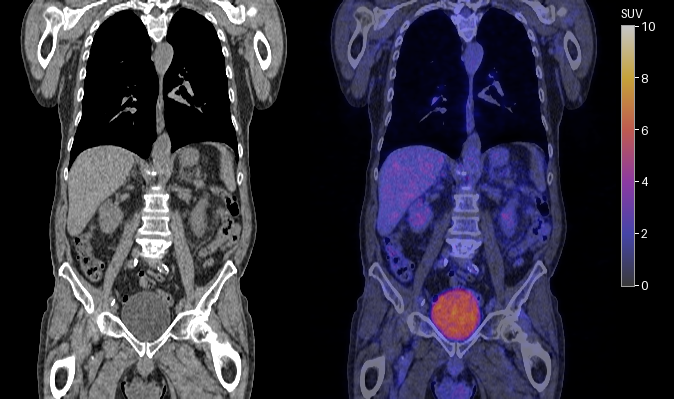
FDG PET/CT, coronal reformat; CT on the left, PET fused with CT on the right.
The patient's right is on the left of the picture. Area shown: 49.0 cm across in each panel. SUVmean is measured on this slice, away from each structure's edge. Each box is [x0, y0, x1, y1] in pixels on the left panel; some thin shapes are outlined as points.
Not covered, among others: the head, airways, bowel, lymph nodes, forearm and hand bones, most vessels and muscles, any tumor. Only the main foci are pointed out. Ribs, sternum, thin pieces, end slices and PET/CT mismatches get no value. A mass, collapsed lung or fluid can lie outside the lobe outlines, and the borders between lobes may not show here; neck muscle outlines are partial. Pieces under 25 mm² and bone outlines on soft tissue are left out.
The plane lies in the middle of the trunk.
Left adrenal gland at [176, 167, 187, 181]. The right adrenal gland is at [126, 163, 135, 181]. The urinary bladder is at [121, 296, 169, 340], peak SUV 7.0 in this picture. Left kidney at [190, 199, 206, 231]. Right kidney [99, 200, 121, 231]: SUVmean 2.5. Liver, [66, 144, 133, 235], SUVmean 2.4. The left lower lobe is at [163, 54, 237, 153], SUVmean 0.4. Right lower lobe, [69, 62, 157, 166], SUVmean 0.4. Right middle lobe at [84, 90, 101, 98]. Left upper lobe [166, 7, 226, 80]: SUVmean 0.4. Right upper lobe [84, 11, 150, 91]: SUVmean 0.4. Pancreas: [193, 180, 203, 186]. Spleen outline 210,142 218,142 229,152 232,159 232,175 236,185 234,190 229,190 221,179 221,152: SUVmean 1.1. The stomach is at [178, 146, 198, 166], SUVmean 2.0. Aorta, [152, 133, 170, 173] and [154, 43, 173, 74], SUVmean 1.8. The left iliac artery is at [157, 264, 167, 271] and [179, 298, 183, 304]. The right iliac artery is at [127, 259, 137, 267]. Right external iliac artery: [109, 296, 114, 304]. Left iliac vein at [148, 259, 161, 267]. The left external iliac vein is at [176, 303, 181, 312]. The right iliac vein is at [131, 247, 140, 256]. Right external iliac vein: [110, 303, 116, 312]. Pulmonary artery: [184, 79, 189, 87]. The left gluteus medius is at [227, 285, 239, 319], SUVmean 0.7. The right gluteus medius is at [54, 296, 62, 319]. The left gluteus minimus is at [216, 283, 229, 325], SUVmean 0.6. Right gluteus minimus, [63, 281, 75, 314], SUVmean 0.6. Left iliopsoas, outline 174,215 177,215 179,219 187,252 189,253 194,286 200,287 207,283 220,268 215,282 204,292 192,308 185,308 184,306 186,292 176,256 176,247 174,246 174,232 172,229 and [208, 358, 212, 368], SUVmean 0.7. The right iliopsoas is at outline 130,221 133,223 131,243 114,273 114,278 108,290 108,308 102,312 96,312 93,298 80,284 78,277 79,275 92,287 100,288 102,286 104,277 120,244 124,229 and [75, 335, 89, 359], SUVmean 0.8. Left ilium, acetabulum and pubic bone outline 227,260 232,262 236,271 223,281 218,297 211,303 207,316 195,322 187,338 168,336 161,346 154,350 151,357 148,357 146,355 146,345 165,332 178,313 192,311 196,308 205,292 216,282: SUVmean 0.9. Right hip bone outline 101,313 110,313 113,317 119,318 126,329 138,341 143,343 142,355 139,355 124,336 113,336 101,331 98,325 98,317: SUVmean 1.2. Right ilium outline 64,262 67,262 79,284 89,294 92,302 91,312 87,312 84,303 75,297 68,279 59,274: SUVmean 1.0. Left femur, [190, 322, 240, 391], SUVmean 0.5. Right femur [50, 354, 74, 398]: SUVmean 0.4. Left humerus, [254, 30, 270, 70] and [246, 6, 256, 16], SUVmean 0.7. Right humerus, [37, 4, 63, 68], SUVmean 0.5. The left scapula is at [208, 0, 245, 23], SUVmean 0.9. Right scapula, [63, 4, 94, 29], SUVmean 0.9. Vertebrae (parts of 7 levels) [148, 0, 159, 3] and [131, 0, 152, 12] and [157, 0, 178, 8] and [148, 15, 165, 33] and [150, 34, 164, 40] and [144, 195, 167, 211] and [140, 217, 168, 233] and [136, 238, 170, 256]: SUVmean 1.6. Right ribs: outline 127,2 130,2 131,6 127,6 126,8 120,8 119,10 110,12 109,14 106,14 104,16 106,11 111,7 119,6 120,4 126,4 and [141, 15, 145, 23] and [90, 22, 97, 33] and [84, 37, 91, 48] and [82, 51, 88, 61] and [80, 69, 84, 80] and [77, 88, 83, 102] and [74, 112, 81, 126] and [68, 137, 72, 151] and [64, 169, 67, 179]. Left ribs: [167, 13, 171, 20] and [205, 13, 215, 23] and [218, 30, 224, 40] and [222, 47, 227, 57] and [226, 67, 231, 78] and [229, 90, 232, 102] and [231, 116, 236, 130] and [238, 144, 241, 156] and [237, 172, 242, 183].
Increased uptake in or close to the urinary bladder lies at [121, 288, 168, 338]; peak SUV 7.0 in this picture.